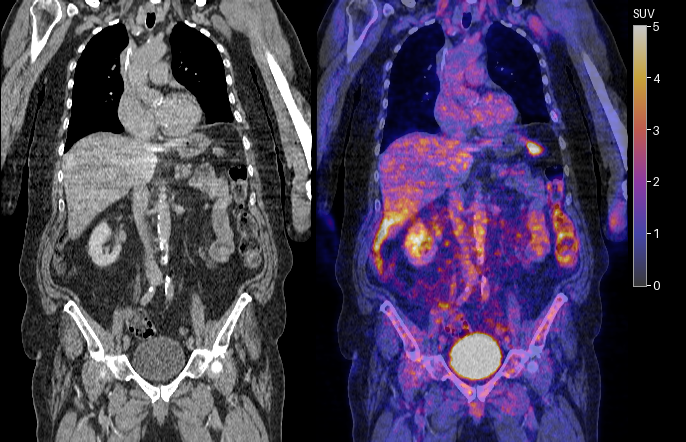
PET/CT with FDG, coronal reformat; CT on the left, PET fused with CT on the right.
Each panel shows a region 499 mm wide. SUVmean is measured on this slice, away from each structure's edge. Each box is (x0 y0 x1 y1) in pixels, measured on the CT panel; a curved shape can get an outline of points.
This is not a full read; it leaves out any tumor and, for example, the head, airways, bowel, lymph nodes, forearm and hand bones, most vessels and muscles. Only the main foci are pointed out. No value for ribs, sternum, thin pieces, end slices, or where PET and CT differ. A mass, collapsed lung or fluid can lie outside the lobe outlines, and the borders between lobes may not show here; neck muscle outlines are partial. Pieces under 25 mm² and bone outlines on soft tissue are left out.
The plane lies in the middle of the trunk.
| Structure | Location | Uptake |
|---|---|---|
| urinary bladder | (133 341 184 379) | peak above SUV 5, the top of the scale |
| right kidney | (88 219 120 267) | SUVmean 3.1 |
| liver | (63 133 156 237) and (159 139 182 151) | SUVmean 2.1 away from the foci |
| left lower lobe | (206 118 231 123) | - |
| right lower lobe | (63 116 123 151) | SUVmean 0.5 |
| right middle lobe | (68 82 121 126) | SUVmean 0.4 |
| left upper lobe | (169 22 231 121) | SUVmean 0.4 |
| right upper lobe | (74 24 128 85) | SUVmean 0.4 |
| pancreas | (178 165 191 177) | SUVmean 1.8 |
| stomach | (174 133 209 158) | SUVmean 0.8; within 1 cm of its outline or inside it: peak above SUV 5, the top of the scale |
| left thyroid lobe | (156 7 163 21) | - |
| right thyroid lobe | (136 6 145 23) | SUVmean 1.0 |
| myocardium | outline 176,92 187,92 195,97 201,109 201,117 187,134 167,136 161,132 157,123 157,116 164,127 171,131 177,131 190,123 194,113 187,98 172,98 169,96 | SUVmean 1.3 |
| right atrium | (117 92 153 134) | SUVmean 1.6 |
| left ventricle | (155 97 193 130) | SUVmean 2.0 |
| aorta | (129 41 165 102) and (155 193 170 248) | SUVmean 1.9 |
| left iliac artery | (165 277 172 301) and (188 333 192 340) | SUVmean 2.2 |
| right iliac artery | (140 287 154 304) and (122 333 128 340) | SUVmean 2.1 |
| left common iliac vein | (154 273 162 286) | - |
| left external iliac vein | (186 339 192 349) | - |
| right common iliac vein | (147 275 154 284) | - |
| right external iliac vein | (122 339 129 349) | - |
| inferior vena cava | (131 172 148 242) and (146 262 157 272) and (133 135 147 143) | SUVmean 1.6 |
| portal and splenic vein | (174 170 180 177) | - |
| pulmonary artery | (148 62 167 83) | SUVmean 1.8 |
| left gluteus medius | (247 313 254 345) | - |
| right gluteus medius | (66 333 68 338) | - |
| left gluteus minimus | (232 315 246 355) | SUVmean 1.2 |
| right gluteus minimus | (69 317 81 353) | SUVmean 1.3 |
| left iliopsoas | (190 294 236 345) and (214 367 235 396) | SUVmean 1.3 |
| right iliopsoas | (83 309 123 353) and (84 380 102 400) | SUVmean 1.5 |
| left hip bone | outline 242,292 246,292 250,299 243,305 234,320 225,351 223,353 213,353 207,361 203,372 196,377 183,375 178,380 175,389 170,393 168,400 166,402 163,400 161,396 162,386 167,386 181,374 193,350 195,348 212,349 219,331 232,316 235,310 235,303 | SUVmean 2.0 |
| right ilium, acetabulum and pubic bone | outline 68,300 72,300 78,307 79,312 95,333 104,353 110,356 115,354 126,356 135,374 150,386 156,388 158,396 154,402 152,402 152,399 143,390 138,381 135,379 118,379 105,360 96,360 90,355 82,330 77,325 76,320 65,310 65,303 | SUVmean 1.8 |
| left clavicle | (196 0 204 5) | - |
| right clavicle | (86 0 98 6) | - |
| left femur | (210 360 221 374) | - |
| right femur | (100 369 104 375) | - |
| left humerus | outline 267,51 270,52 279,67 291,98 310,131 310,169 308,168 305,152 296,127 269,66 and (306 180 310 196) | SUVmean 0.6 |
| right humerus | (30 0 61 61) | SUVmean 0.7 |
| right scapula | (67 4 76 16) | SUVmean 1.1 |
| vertebra | (151 0 159 3) | - |
| right ribs | (108 19 117 23) and (93 28 100 33) and (77 45 83 51) and (69 62 75 70) and (68 79 72 87) and (66 99 71 108) and (63 118 67 128) and (59 144 62 154) and (58 170 61 179) and (59 199 62 209) | - |
| left ribs | (185 21 195 25) and (200 30 209 36) and (216 45 222 51) and (223 60 229 66) and (226 75 231 83) and (229 94 234 102) and (235 110 240 121) and (243 137 248 147) and (249 165 251 173) and (250 191 254 203) | - |
On PET there is increased uptake at (134 333 184 377), in or next to the urinary bladder (peak above SUV 5, the top of the scale). Increased uptake in or close to the right kidney lies at (93 230 114 256) and (110 245 112 248); brightest of these: peak above SUV 5, the top of the scale.
There is a focus of increased uptake in the lower chest or upper abdomen, left of the midline (peak above SUV 5, the top of the scale), at (214 144 223 153). Increased uptake at the edge of the liver covers (58 214 86 250) (peak above SUV 5, the top of the scale). Focal uptake over the liver, at (87 210 90 213): peak SUV 4.3 in this picture.
There is increased uptake outside the named organs at (242 232 254 242), (241 257 245 259), (239 210 241 213) and (239 223 240 227) (highest among them: peak above SUV 5, the top of the scale).